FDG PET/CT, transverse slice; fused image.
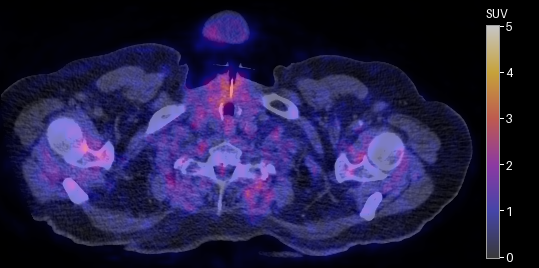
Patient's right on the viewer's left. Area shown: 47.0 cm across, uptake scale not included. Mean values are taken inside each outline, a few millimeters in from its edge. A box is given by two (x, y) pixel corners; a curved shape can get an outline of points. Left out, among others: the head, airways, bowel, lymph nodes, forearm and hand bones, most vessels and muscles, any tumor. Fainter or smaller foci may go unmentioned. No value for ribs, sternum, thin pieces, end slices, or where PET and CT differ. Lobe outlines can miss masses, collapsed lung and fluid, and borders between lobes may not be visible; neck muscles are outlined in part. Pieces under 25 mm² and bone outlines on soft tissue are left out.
The slice passes through the lower neck.
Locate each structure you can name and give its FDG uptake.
[{"structure": "left thyroid lobe", "location": "(240, 110)-(247, 123)"}, {"structure": "right thyroid lobe", "location": "(209, 115)-(220, 129)"}, {"structure": "left deep back muscles (part)", "location": "(228, 180)-(260, 211)", "uptake": "SUVmean 1.3"}, {"structure": "right deep back muscles (part)", "location": "(180, 178)-(214, 205)", "uptake": "SUVmean 1.1"}, {"structure": "left clavicle", "location": "(259, 94)-(298, 119)", "uptake": "SUVmean 0.6"}, {"structure": "right clavicle", "location": "(144, 105)-(185, 136)", "uptake": "SUVmean 0.8"}, {"structure": "left humerus", "location": "(364, 131)-(404, 176)", "uptake": "SUVmean 0.8"}, {"structure": "right humerus", "location": "(46, 117)-(86, 159)", "uptake": "SUVmean 1.0"}, {"structure": "left scapula", "location": "(335, 153)-(387, 182) and (361, 192)-(381, 219)", "uptake": "SUVmean 1.1"}, {"structure": "right scapula", "location": "(64, 141)-(113, 169) and (62, 177)-(86, 203)", "uptake": "SUVmean 1.5"}, {"structure": "vertebrae (parts of two levels)", "location": "(209, 141)-(240, 164) and (181, 158)-(214, 176) and (232, 161)-(267, 179)", "uptake": "SUVmean 1.1"}, {"structure": "right rib", "location": "(175, 159)-(183, 167)"}, {"structure": "left rib", "location": "(262, 163)-(274, 172)"}]